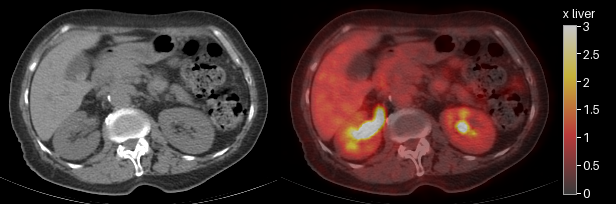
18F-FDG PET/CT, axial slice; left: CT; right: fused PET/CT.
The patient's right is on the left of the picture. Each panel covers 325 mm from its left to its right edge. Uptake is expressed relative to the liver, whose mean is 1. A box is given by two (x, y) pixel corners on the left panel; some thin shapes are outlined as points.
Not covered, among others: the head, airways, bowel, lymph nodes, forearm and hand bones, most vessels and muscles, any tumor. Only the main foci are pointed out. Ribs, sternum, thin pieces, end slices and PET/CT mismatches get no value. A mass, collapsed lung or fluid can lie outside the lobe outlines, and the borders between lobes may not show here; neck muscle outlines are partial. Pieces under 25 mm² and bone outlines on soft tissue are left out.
The slice passes through the abdomen.
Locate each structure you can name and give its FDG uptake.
Outlined structures:
- Left adrenal gland: (147, 97)-(159, 102)
- Gallbladder: (66, 54)-(88, 80); mean uptake 0.4 times the liver's
- Left kidney: (159, 108)-(213, 153); mean uptake 1.1 times the liver's
- Right kidney: (52, 112)-(100, 158); mean uptake 1.4 times the liver's
- Liver: (30, 31)-(100, 140) and (115, 36)-(134, 42); mean uptake on this slice 1.1 times the whole liver's mean
- Pancreas: (106, 58)-(141, 81); mean uptake 0.6 times the liver's
- Stomach: (114, 35)-(177, 62); mean uptake 0.4 times the liver's
- Aorta: (109, 89)-(131, 107); mean uptake 0.8 times the liver's
- Inferior vena cava: (100, 84)-(123, 94)
- Left deep back muscles: (142, 149)-(188, 174); mean uptake 0.4 times the liver's
- Right deep back muscles: (78, 159)-(132, 181); mean uptake 0.4 times the liver's
- Left psoas: (152, 124)-(160, 139)
- Right psoas: (104, 137)-(110, 149)
- Vertebrae (parts of two levels): (113, 126)-(149, 141) and (139, 139)-(150, 151) and (122, 144)-(144, 175) and (117, 146)-(123, 158)
- Right ribs: (24, 90)-(27, 103) and (37, 140)-(50, 153) and (67, 163)-(80, 167)
- Left ribs: (246, 74)-(251, 83) and (249, 105)-(253, 119) and (214, 148)-(228, 157) and (183, 156)-(197, 159)
Increased uptake in or close to the left kidney lies at (175, 121)-(187, 132); peak above 3 times the liver's mean, the top of the scale. On PET there is increased uptake at (66, 107)-(103, 140) and (68, 142)-(74, 147), in or next to the right kidney (highest among them: peak above 3 times the liver's mean, the top of the scale).